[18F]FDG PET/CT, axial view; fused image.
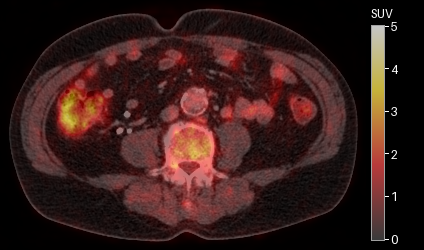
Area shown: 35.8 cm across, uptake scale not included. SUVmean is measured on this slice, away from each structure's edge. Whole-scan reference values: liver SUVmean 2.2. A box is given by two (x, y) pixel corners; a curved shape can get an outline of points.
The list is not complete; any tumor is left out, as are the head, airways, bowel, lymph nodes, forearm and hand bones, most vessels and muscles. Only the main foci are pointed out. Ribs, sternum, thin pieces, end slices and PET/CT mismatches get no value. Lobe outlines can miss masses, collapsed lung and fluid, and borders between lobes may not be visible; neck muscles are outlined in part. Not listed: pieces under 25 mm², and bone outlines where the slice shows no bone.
Abdomen.
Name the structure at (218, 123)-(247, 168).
Left psoas, SUVmean about 0.6.
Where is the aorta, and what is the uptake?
At (181, 89)-(206, 114); SUVmean about 1.2, below the liver.
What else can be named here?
Right psoas: (124, 130)-(158, 166); SUVmean about 0.6
Vertebrae (parts of two levels): (150, 124)-(224, 185) and (176, 176)-(183, 183); SUVmean about 2.2
Inferior vena cava: (161, 106)-(178, 120)
Left deep back muscles: (195, 180)-(251, 222); SUVmean about 0.7
Right deep back muscles: (125, 181)-(183, 222); SUVmean about 0.8